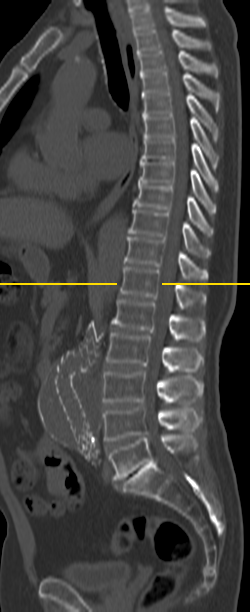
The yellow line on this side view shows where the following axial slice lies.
The line runs through the body of T12.
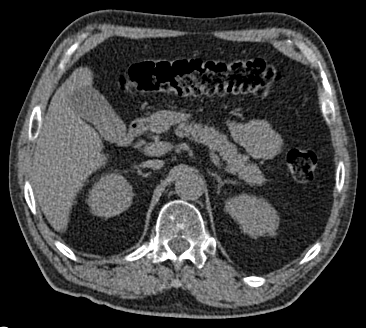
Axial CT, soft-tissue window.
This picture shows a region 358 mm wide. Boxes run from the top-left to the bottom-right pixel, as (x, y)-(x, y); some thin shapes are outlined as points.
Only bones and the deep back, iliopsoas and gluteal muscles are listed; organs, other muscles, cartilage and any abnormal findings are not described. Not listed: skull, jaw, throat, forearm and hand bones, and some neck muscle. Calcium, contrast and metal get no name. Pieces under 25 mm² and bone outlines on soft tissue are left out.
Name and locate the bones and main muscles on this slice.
[{"structure": "T12", "location": "(148, 201)-(207, 268)"}, {"structure": "left rib 8", "location": "(323, 100)-(333, 116)"}, {"structure": "left rib 9", "location": "(337, 162)-(343, 189)"}, {"structure": "left rib 10", "location": "(300, 244)-(319, 263)"}, {"structure": "left rib 11", "location": "(244, 277)-(265, 286)"}, {"structure": "left rib 12", "location": "(207, 238)-(215, 250)"}, {"structure": "right rib 9", "location": "(29, 107)-(40, 136)"}, {"structure": "right rib 10", "location": "(24, 182)-(34, 212)"}, {"structure": "right rib 11", "location": "(55, 242)-(74, 260)"}, {"structure": "right rib 12", "location": "(124, 240)-(152, 260)"}, {"structure": "left paraspinal muscles", "location": "(183, 265)-(251, 301)"}, {"structure": "right paraspinal muscles", "location": "(84, 262)-(169, 292)"}]